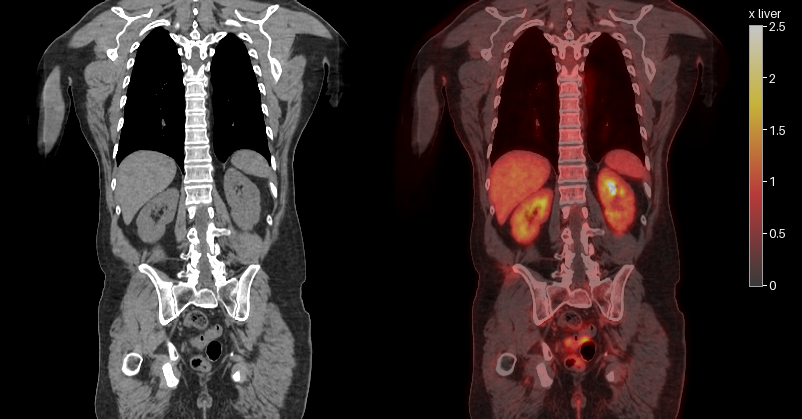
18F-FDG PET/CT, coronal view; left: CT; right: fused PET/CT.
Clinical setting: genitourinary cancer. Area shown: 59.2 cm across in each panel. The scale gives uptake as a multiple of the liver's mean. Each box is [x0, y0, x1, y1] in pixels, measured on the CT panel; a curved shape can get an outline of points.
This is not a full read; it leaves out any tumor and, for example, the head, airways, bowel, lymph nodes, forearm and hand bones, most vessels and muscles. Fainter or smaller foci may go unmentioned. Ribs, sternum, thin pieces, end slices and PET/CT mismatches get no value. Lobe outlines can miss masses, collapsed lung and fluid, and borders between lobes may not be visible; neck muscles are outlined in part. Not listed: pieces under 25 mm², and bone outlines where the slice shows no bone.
The plane lies in the back part of the trunk.
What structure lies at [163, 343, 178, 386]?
Right hip bone, mean uptake 0.4 times the liver's.
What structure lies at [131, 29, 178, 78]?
Right upper lobe, mean uptake 0.2 times the liver's.
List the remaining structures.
Right lower lobe: [117, 63, 184, 172]; mean uptake 0.2 times the liver's
Liver: [116, 151, 176, 225]; here 1.0 times the whole liver's mean
Vertebrae (parts of 17 levels): [194, 9, 196, 15] and [193, 21, 196, 27] and [190, 29, 198, 39] and [177, 34, 213, 50] and [185, 50, 191, 59] and [199, 50, 207, 59] and [185, 64, 205, 80] and [185, 82, 205, 96] and [185, 98, 205, 112] and [185, 113, 206, 126] and [185, 129, 207, 144] and [185, 145, 211, 162] and [184, 164, 212, 182] and [185, 185, 212, 204] and [188, 208, 195, 217] and [208, 208, 213, 217] and outline 209,223 213,223 216,229 230,231 228,235 224,233 223,235 213,236 213,254 207,241 and [187, 229, 198, 244] and outline 190,245 193,245 196,253 201,253 197,259 195,267 191,264 192,259 190,257 179,257 181,253 184,253 185,255 187,254 and [215, 245, 219, 254] and [207, 253, 220, 270] and [212, 262, 225, 280] and [178, 264, 198, 277]; mean uptake 0.6 times the liver's
Right deep back muscles: [173, 0, 192, 36]; mean uptake 0.3 times the liver's
Left ischium: [233, 371, 240, 380]
Right gluteus maximus: [113, 372, 162, 418] and [112, 325, 125, 358]; mean uptake 0.2 times the liver's
Right ilium: outline 141,264 149,265 163,281 172,283 170,292 172,293 175,317 166,324 162,324 159,318 159,299 156,286 147,274 140,271 138,267; mean uptake 0.4 times the liver's
Left psoas: [214, 192, 225, 217]
Spleen: [231, 151, 269, 178]; mean uptake 0.8 times the liver's
Right gluteus medius: [121, 271, 155, 352]; mean uptake 0.2 times the liver's
Left kidney: [223, 168, 260, 229]; mean uptake 1.2 times the liver's
Left scapula: outline 275,4 277,4 277,8 262,23 262,28 270,38 269,53 278,60 280,66 280,74 277,80 273,77 271,64 267,56 268,40 266,35 262,33 260,26 256,22 240,21 236,14 236,10 243,18 254,18 259,21 266,15 268,7; mean uptake 0.3 times the liver's
Left ribs: [226, 21, 238, 25] and [214, 32, 225, 41] and [238, 34, 251, 41] and [208, 48, 213, 55] and [248, 50, 256, 58] and [205, 63, 209, 71] and [254, 64, 260, 75] and [204, 78, 207, 85] and [258, 84, 264, 94] and [261, 104, 266, 113] and [266, 127, 272, 138] and [272, 155, 274, 169] and [271, 182, 276, 197] and [267, 215, 271, 223]
Right ribs: outline 162,19 168,22 168,24 155,25 154,27 150,27 148,30 140,34 141,31 143,31 144,28 150,23 161,21 and [169, 34, 177, 41] and [130, 41, 138, 52] and [178, 48, 182, 55] and [127, 59, 134, 68] and [182, 63, 186, 71] and [123, 76, 129, 87] and [120, 97, 125, 107] and [118, 117, 122, 131] and [113, 144, 117, 157] and [111, 179, 115, 188] and [116, 205, 119, 213]
Right iliacus: [160, 272, 163, 276]
Sacrum: [173, 281, 217, 315] and [215, 278, 237, 317]; mean uptake 0.4 times the liver's
Left deep back muscles: [197, 0, 214, 36]; mean uptake 0.3 times the liver's
Left gluteus medius: [250, 271, 269, 334]; mean uptake 0.2 times the liver's
Left lower lobe: [210, 48, 270, 163]; mean uptake 0.2 times the liver's
Left upper lobe: [216, 35, 244, 50]
Left gluteus maximus: [238, 305, 292, 418]; mean uptake 0.2 times the liver's
Right kidney: [137, 189, 178, 242]; mean uptake 1.3 times the liver's
Left ilium: [234, 265, 260, 320]; mean uptake 0.4 times the liver's
Right psoas: [175, 189, 185, 239]; mean uptake 0.2 times the liver's
Right femur: [122, 353, 141, 376]; mean uptake 0.1 times the liver's
Right scapula: outline 113,7 120,7 127,16 130,15 131,16 138,16 141,15 142,13 146,12 149,13 150,10 150,17 149,18 148,17 141,17 140,18 138,17 136,20 133,20 129,24 125,26 126,30 123,31 119,35 121,37 118,40 118,47 116,50 117,55 114,61 109,58 107,51 109,48 114,48 117,46 117,40 116,39 117,35 120,33 121,29 126,25 126,21 123,18 120,17 119,15 115,14 112,9; mean uptake 0.3 times the liver's
Increased uptake in or close to the left kidney lies at [233, 182, 241, 194]; peak above 2.5 times the liver's mean, the top of the scale.